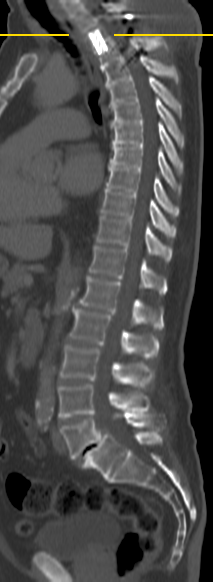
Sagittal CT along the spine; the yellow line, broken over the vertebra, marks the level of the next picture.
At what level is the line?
The line runs through the body of T2.
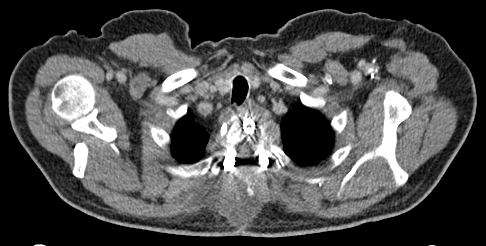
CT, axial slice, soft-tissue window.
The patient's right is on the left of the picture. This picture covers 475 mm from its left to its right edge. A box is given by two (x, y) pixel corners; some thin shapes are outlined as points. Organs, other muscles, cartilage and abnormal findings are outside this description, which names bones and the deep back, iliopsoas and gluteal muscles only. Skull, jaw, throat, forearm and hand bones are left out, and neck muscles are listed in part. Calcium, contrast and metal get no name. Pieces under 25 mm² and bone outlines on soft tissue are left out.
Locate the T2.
At (212, 103)-(278, 149).
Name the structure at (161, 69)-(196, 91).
Right clavicle.
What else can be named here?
Left ribs: (301, 95)-(321, 107) and (332, 112)-(345, 132) and (271, 146)-(288, 164) and (332, 147)-(349, 166)
Right paraspinal muscles: (210, 170)-(243, 195)
Left paraspinal muscles: (253, 170)-(284, 195)
Right ribs: (169, 106)-(186, 118) and (152, 129)-(169, 146) and (169, 158)-(211, 175)
Left scapula: outline (389, 91) (404, 97) (410, 107) (409, 115) (398, 124) (395, 132) (396, 159) (407, 177) (398, 184) (388, 162) (377, 155) (368, 159) (350, 177) (340, 195) (343, 179) (380, 140) (383, 101)
Right humerus: (51, 74)-(95, 122)
Left clavicle: (268, 64)-(307, 86)
Right scapula: (71, 108)-(116, 145) and (73, 143)-(88, 177)
Part of T3: (253, 146)-(280, 168) and (212, 164)-(218, 172)